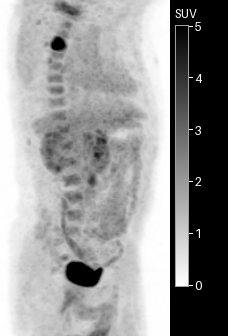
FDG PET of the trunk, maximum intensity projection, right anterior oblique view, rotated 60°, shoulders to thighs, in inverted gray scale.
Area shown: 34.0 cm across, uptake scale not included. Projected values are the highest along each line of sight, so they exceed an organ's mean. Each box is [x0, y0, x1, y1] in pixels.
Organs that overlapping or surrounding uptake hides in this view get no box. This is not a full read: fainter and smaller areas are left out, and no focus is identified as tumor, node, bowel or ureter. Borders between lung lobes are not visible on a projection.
Right kidney [37, 128, 72, 179]: peak SUV 4.0 in this picture. Urinary bladder [62, 259, 105, 288]: peak above SUV 5, the top of the scale.
A focus of increased uptake lies in the right lung field, in or next to the right upper lobe, at [49, 35, 68, 52]; peak above SUV 5, the top of the scale. A focus of increased uptake lies in the chest, right of the midline, at [54, 1, 81, 16]; peak SUV 4.1 in this picture.